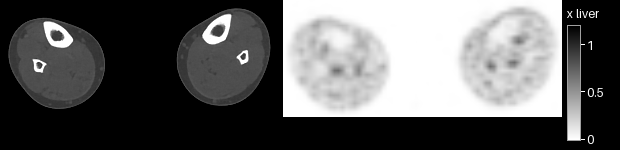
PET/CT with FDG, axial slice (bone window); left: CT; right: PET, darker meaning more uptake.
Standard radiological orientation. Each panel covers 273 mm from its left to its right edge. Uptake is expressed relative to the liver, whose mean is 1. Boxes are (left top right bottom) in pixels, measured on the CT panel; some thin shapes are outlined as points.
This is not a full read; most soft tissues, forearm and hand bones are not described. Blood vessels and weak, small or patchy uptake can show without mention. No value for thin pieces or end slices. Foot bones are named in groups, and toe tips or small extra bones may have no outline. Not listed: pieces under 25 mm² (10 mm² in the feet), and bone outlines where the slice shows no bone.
The slice passes through the lower legs.
The left fibula is at (238 50 249 64). Right fibula: (32 58 46 72). Left tibia (202 13 232 44): about 0.1 x liver. Right tibia, (42 19 72 49), about 0.1 x liver.